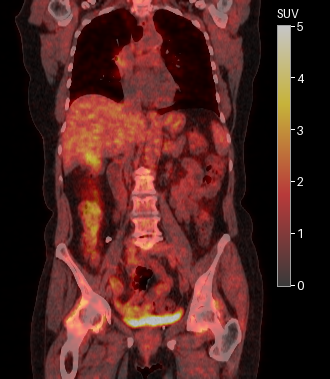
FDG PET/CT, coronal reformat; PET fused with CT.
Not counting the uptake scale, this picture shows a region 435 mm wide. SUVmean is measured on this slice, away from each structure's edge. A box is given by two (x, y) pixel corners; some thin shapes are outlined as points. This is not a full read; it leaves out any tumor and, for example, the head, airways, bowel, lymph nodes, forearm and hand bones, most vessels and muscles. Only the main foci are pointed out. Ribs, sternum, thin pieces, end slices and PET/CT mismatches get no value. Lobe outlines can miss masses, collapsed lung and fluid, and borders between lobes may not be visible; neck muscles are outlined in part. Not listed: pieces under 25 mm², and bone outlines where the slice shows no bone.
The plane lies in the middle of the trunk.
| Structure | Location | Uptake |
|---|---|---|
| left adrenal | (162, 144)-(168, 155) | - |
| bladder | (120, 306)-(157, 325) and (164, 317)-(176, 324) | peak above the display maximum of SUV 5 |
| liver | (62, 96)-(145, 175) | mean SUV 2.0 |
| lower lobe of the left lung | (159, 83)-(217, 113) | mean SUV 0.3 |
| lower lobe of the right lung | (70, 88)-(121, 102) | - |
| middle lobe of the right lung | (70, 68)-(121, 95) | mean SUV 0.4 |
| upper lobe of the left lung | (153, 11)-(213, 97) | mean SUV 0.4 |
| upper lobe of the right lung | (73, 9)-(135, 72) | mean SUV 0.4 |
| pancreas | (169, 137)-(185, 157) | mean SUV 1.3 |
| spleen | (211, 120)-(227, 155) | mean SUV 1.5 |
| stomach with its contents | (161, 113)-(184, 132) | mean SUV 2.0 |
| heart muscle | (155, 81)-(176, 106) | - |
| left atrium | (133, 71)-(163, 100) | mean SUV 0.8 |
| right atrium | (123, 83)-(138, 102) | mean SUV 0.8 |
| left ventricle | (158, 86)-(166, 100) | - |
| aorta | (145, 124)-(161, 164) and (138, 34)-(162, 50) | mean SUV 1.5 |
| left iliac artery | (178, 265)-(186, 279) and (169, 255)-(174, 262) | - |
| right iliac artery | (126, 251)-(132, 260) | - |
| right external iliac artery | (106, 285)-(109, 288) | - |
| left iliac vein | (152, 242)-(170, 258) | - |
| left external iliac vein | (181, 278)-(187, 290) | - |
| right common iliac vein | (125, 238)-(133, 252) | mean SUV 1.6 |
| right external iliac vein | (106, 289)-(111, 297) | - |
| IVC | (122, 135)-(133, 179) and (124, 98)-(141, 119) | mean SUV 1.4 |
| pulmonary artery | (134, 51)-(159, 65) | mean SUV 1.4 |
| left gluteus medius | (218, 242)-(245, 314) | mean SUV 1.1 |
| right gluteus medius | (45, 266)-(63, 318) | mean SUV 0.7 |
| left gluteus minimus | (211, 272)-(226, 314) | mean SUV 1.5 |
| right gluteus minimus | (63, 265)-(76, 310) | mean SUV 0.7 |
| left iliopsoas muscle | outline (160, 195) (162, 195) (173, 219) (184, 235) (190, 251) (191, 264) (194, 265) (197, 259) (210, 248) (215, 250) (212, 260) (195, 280) (189, 279) (185, 270) (169, 250) (167, 240) (164, 237) (162, 214) (158, 204) | mean SUV 1.0 |
| right iliopsoas muscle | outline (123, 220) (126, 220) (125, 228) (115, 265) (105, 280) (104, 294) (96, 294) (75, 263) (82, 266) (89, 274) (97, 276) (100, 273) (106, 251) | mean SUV 1.0 |
| left iliac bone and acetabulum | outline (225, 233) (229, 236) (229, 239) (217, 257) (217, 262) (210, 278) (210, 297) (213, 300) (214, 309) (199, 310) (196, 313) (196, 318) (204, 326) (204, 329) (188, 331) (186, 323) (195, 283) (197, 278) (213, 262) (216, 246) (221, 236) | mean SUV 1.5 |
| left ischiopubic ramus | (167, 340)-(175, 350) | - |
| right iliac bone and acetabulum | outline (61, 242) (63, 242) (67, 254) (91, 290) (96, 295) (102, 296) (107, 302) (110, 313) (109, 324) (100, 310) (81, 305) (82, 293) (73, 275) (73, 270) (64, 260) (56, 256) (56, 246) | mean SUV 1.5 |
| right ischiopubic ramus | (127, 338)-(132, 346) | - |
| left clavicle | (189, 0)-(197, 3) | - |
| right clavicle | (86, 0)-(94, 3) | - |
| left femur | (195, 306)-(240, 361) | mean SUV 0.8 |
| right femur | (60, 304)-(102, 378) | mean SUV 1.2 |
| left humerus | (216, 0)-(231, 14) | mean SUV 0.4 |
| right humerus | (48, 0)-(70, 20) | mean SUV 0.5 |
| left scapula | outline (198, 0) (203, 0) (205, 6) (212, 2) (221, 13) (226, 15) (224, 27) (216, 25) (206, 7) (196, 7) (195, 2) | mean SUV 1.0 |
| right scapula | (57, 9)-(71, 25) and (82, 2)-(88, 7) | - |
| vertebrae (parts of 7 levels) | (132, 0)-(149, 5) and (134, 6)-(149, 16) and (136, 167)-(149, 172) and (132, 176)-(154, 192) and (131, 197)-(157, 215) and (132, 216)-(160, 235) and (136, 236)-(161, 249) | mean SUV 1.9 |
| right ribs | (99, 8)-(112, 14) and (82, 21)-(89, 25) and (75, 30)-(79, 37) and (71, 47)-(74, 55) and (68, 64)-(72, 70) and (67, 79)-(70, 87) and (65, 98)-(69, 110) and (61, 122)-(65, 130) and (59, 144)-(60, 153) and (59, 174)-(61, 179) | - |
| left ribs | (164, 6)-(181, 14) and (191, 21)-(198, 27) and (204, 32)-(207, 38) and (208, 47)-(212, 53) and (211, 62)-(215, 68) and (213, 75)-(217, 83) and (216, 92)-(218, 102) and (220, 113)-(224, 121) and (227, 133)-(229, 142) and (230, 159)-(231, 168) | - |
On PET there is increased uptake at (127, 313)-(179, 325), in or next to the bladder (peak above the display maximum of SUV 5).